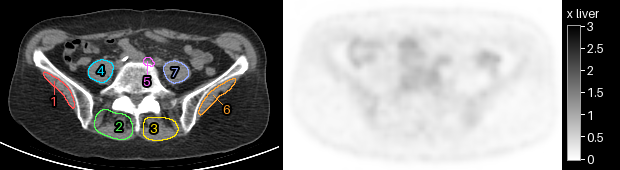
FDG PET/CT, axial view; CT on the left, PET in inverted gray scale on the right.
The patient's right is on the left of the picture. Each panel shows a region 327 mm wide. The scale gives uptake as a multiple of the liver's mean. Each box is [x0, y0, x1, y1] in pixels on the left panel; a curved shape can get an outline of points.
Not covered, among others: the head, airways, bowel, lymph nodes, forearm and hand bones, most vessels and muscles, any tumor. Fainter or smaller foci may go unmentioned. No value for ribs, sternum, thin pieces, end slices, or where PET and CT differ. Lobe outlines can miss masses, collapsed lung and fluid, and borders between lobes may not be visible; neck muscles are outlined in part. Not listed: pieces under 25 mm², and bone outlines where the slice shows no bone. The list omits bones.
Lower abdomen, at the iliac crests.
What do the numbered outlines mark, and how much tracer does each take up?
1: right gluteus medius
2: right paraspinal muscles, about 0.3 x liver
3: left paraspinal muscles, about 0.2 x liver
4: right psoas muscle, about 0.3 x liver
5: left iliac vein
6: left gluteus medius
7: left psoas muscle, about 0.2 x liver
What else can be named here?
Left iliac artery: [154, 58, 161, 65]
Right iliac artery: [120, 52, 128, 60]
Right iliac vein: [115, 60, 121, 68]